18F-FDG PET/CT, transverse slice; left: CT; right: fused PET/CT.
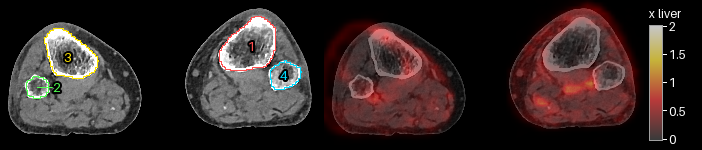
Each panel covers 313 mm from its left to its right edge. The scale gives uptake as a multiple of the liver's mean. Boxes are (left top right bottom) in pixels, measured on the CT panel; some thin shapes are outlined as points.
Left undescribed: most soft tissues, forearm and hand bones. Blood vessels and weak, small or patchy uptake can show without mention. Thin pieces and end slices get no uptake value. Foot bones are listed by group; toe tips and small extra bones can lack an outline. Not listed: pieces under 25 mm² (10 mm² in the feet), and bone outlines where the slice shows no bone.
Lower legs.
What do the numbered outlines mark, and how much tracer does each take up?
1: left tibia, mean uptake 0.1 times the liver's
2: right fibula, mean uptake 0.3 times the liver's
3: right tibia, mean uptake 0.2 times the liver's
4: left fibula, mean uptake 0.1 times the liver's
A focus of increased uptake lies in the left lower leg, next to the left fibula, at (261 80 269 87); peak uptake 1.0 times the liver's mean. A blood vessel, other physiologic uptake, inflammation or a lesion can look like this.